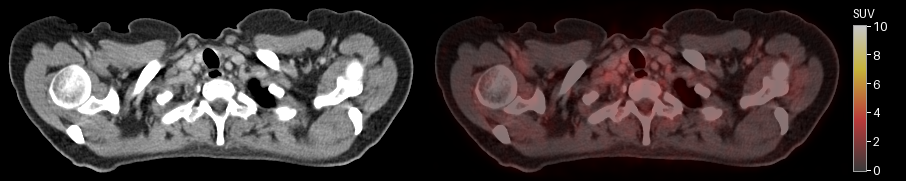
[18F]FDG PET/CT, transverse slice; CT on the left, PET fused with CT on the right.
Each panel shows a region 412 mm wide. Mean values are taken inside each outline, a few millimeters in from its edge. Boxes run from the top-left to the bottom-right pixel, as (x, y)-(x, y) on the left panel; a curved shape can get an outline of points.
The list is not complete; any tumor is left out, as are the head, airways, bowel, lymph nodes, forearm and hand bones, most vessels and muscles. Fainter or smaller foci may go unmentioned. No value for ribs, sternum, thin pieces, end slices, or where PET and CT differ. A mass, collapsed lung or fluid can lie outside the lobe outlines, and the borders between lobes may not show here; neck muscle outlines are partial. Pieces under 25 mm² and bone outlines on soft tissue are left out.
The slice passes through the thoracic inlet.
Left upper lobe: (255, 89)-(272, 106) and (252, 82)-(256, 88). Left thyroid lobe: (211, 47)-(226, 56). The right thyroid lobe is at (195, 50)-(202, 62). Left deep back muscles, (226, 118)-(254, 140), SUVmean 0.9. Right deep back muscles, (184, 116)-(214, 138), SUVmean 1.0. Left clavicle at (256, 49)-(277, 67). Right clavicle at (136, 59)-(161, 91). Left humerus: (345, 63)-(361, 78). Right humerus (50, 65)-(90, 108): SUVmean 0.7. Left scapula outline (343, 74) (362, 82) (361, 91) (347, 100) (361, 115) (361, 128) (357, 134) (343, 106) (315, 104) (317, 97) (336, 88) (337, 80): SUVmean 0.8. The right scapula is at (75, 90)-(118, 114) and (68, 125)-(83, 143), SUVmean 0.8. Vertebrae (parts of two levels) (203, 79)-(234, 98) and (227, 98)-(251, 118) and (186, 101)-(209, 121) and (204, 109)-(225, 145): SUVmean 1.5. The right ribs are at (157, 92)-(171, 103) and (163, 100)-(195, 121). Left ribs: (269, 86)-(283, 97) and (236, 92)-(255, 111) and (277, 109)-(294, 118).